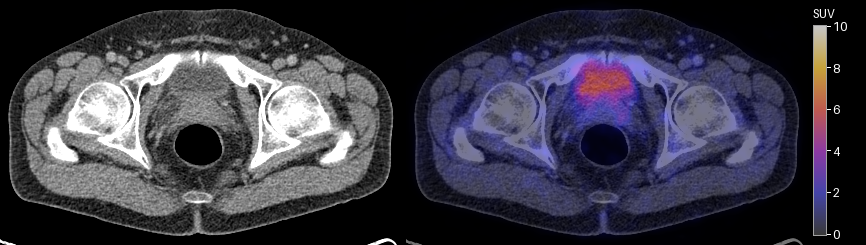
18F-FDG PET/CT, axial view; CT on the left, PET fused with CT on the right.
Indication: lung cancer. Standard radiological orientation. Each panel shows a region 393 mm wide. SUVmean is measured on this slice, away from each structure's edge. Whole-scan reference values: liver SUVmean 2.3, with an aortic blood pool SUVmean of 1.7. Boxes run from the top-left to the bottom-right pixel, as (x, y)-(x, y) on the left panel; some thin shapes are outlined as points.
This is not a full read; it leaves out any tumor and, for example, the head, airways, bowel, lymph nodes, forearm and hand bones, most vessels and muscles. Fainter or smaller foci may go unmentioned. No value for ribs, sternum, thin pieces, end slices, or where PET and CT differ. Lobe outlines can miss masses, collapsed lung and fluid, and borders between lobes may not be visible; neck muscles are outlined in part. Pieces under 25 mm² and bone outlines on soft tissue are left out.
Pelvis.
[{"structure": "urinary bladder", "location": "(167, 61)-(230, 99)", "uptake": "peak SUV 6.2 in this picture"}, {"structure": "left femoral artery", "location": "(288, 54)-(296, 66)"}, {"structure": "right femoral artery", "location": "(106, 51)-(116, 61)"}, {"structure": "left femoral vein", "location": "(272, 57)-(285, 69)"}, {"structure": "right femoral vein", "location": "(117, 56)-(128, 66)"}, {"structure": "left gluteus maximus", "location": "(220, 162)-(364, 212)", "uptake": "SUVmean 0.7"}, {"structure": "right gluteus maximus", "location": "(37, 160)-(174, 215)", "uptake": "SUVmean 0.7"}, {"structure": "right gluteus medius", "location": "(28, 122)-(48, 150)"}, {"structure": "left iliopsoas", "location": "(291, 62)-(327, 87)", "uptake": "SUVmean 0.8"}, {"structure": "right iliopsoas", "location": "(75, 57)-(107, 76)", "uptake": "SUVmean 0.9"}, {"structure": "left hip bone", "location": "outline (205, 51) (231, 54) (258, 74) (281, 82) (281, 86) (268, 96) (265, 110) (268, 108) (271, 121) (280, 130) (299, 140) (296, 146) (274, 153) (259, 166) (249, 167) (258, 147) (258, 93) (251, 84) (240, 86) (219, 67) (203, 63)", "uptake": "SUVmean 1.3"}, {"structure": "right hip bone", "location": "outline (191, 51) (196, 51) (196, 61) (178, 64) (165, 81) (149, 84) (140, 93) (137, 138) (147, 157) (147, 166) (122, 150) (101, 143) (98, 137) (120, 127) (128, 115) (129, 105) (132, 109) (132, 99) (120, 80) (147, 70) (166, 54)", "uptake": "SUVmean 1.1"}, {"structure": "coccyx or lowest sacrum", "location": "(186, 191)-(208, 203)"}, {"structure": "left femur", "location": "(268, 85)-(331, 139) and (323, 132)-(351, 162)", "uptake": "SUVmean 0.5"}, {"structure": "right femur", "location": "(66, 81)-(130, 136) and (48, 128)-(75, 160)", "uptake": "SUVmean 0.6"}]